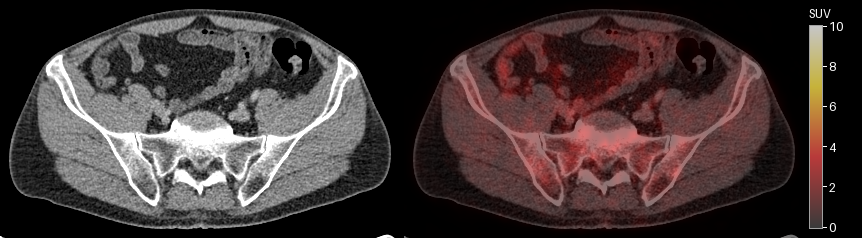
PET/CT with FDG, transverse slice; CT on the left, PET fused with CT on the right.
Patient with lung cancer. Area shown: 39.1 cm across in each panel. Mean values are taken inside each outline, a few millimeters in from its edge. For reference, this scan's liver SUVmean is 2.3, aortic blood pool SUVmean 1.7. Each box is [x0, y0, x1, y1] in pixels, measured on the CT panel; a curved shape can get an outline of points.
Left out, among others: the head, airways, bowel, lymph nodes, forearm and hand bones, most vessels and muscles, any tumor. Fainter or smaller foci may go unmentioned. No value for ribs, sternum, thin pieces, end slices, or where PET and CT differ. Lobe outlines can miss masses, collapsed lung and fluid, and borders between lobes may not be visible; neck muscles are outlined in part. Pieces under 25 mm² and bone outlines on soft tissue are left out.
Pelvis.
On this slice:
- Left iliac artery: [251, 89, 259, 100]
- Right iliac artery: [152, 100, 159, 105]
- Left iliac vein: [232, 109, 251, 122]
- Right iliac vein: [154, 104, 167, 117]
- Left paraspinal muscles: [205, 186, 234, 209]; mean SUV 0.9
- Right paraspinal muscles: [163, 184, 194, 209]; mean SUV 0.8
- Left gluteus maximus: outline 335,160 347,163 339,176 282,202 260,206 261,198 278,181; mean SUV 0.7
- Right gluteus maximus: [54, 158, 139, 209]; mean SUV 0.8
- Left gluteus medius: outline 352,89 361,93 364,103 362,128 357,139 348,148 323,155 282,174 280,169 298,146 342,114; mean SUV 1.0
- Right gluteus medius: outline 43,93 50,96 66,118 111,153 119,164 119,171 106,171 61,154 44,142 38,126 37,108 38,98; mean SUV 0.9
- Right gluteus minimus: outline 52,83 59,90 63,103 88,128 69,119 57,108 49,88
- Left iliopsoas muscle: [255, 66, 334, 132]; mean SUV 1.0
- Right iliopsoas muscle: [72, 73, 151, 129]; mean SUV 1.1
- Left iliac bone: outline 338,56 353,64 356,75 342,87 336,109 294,143 270,183 247,205 241,205 238,190 245,183 249,170 265,152 268,136 290,135 313,121 325,108 334,85; mean SUV 1.6
- Right iliac bone: outline 57,55 62,56 63,68 84,109 115,132 136,133 137,149 150,164 159,187 159,199 154,205 132,188 125,169 100,130 69,108 57,81 46,72 49,61; mean SUV 1.7
- Sacrum: [137, 121, 265, 180] and outline 177,169 184,170 195,181 205,181 219,170 224,175 225,182 203,186 200,194 187,182 174,182; mean SUV 2.0